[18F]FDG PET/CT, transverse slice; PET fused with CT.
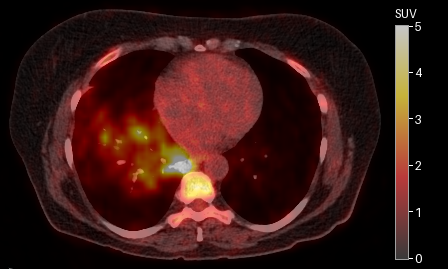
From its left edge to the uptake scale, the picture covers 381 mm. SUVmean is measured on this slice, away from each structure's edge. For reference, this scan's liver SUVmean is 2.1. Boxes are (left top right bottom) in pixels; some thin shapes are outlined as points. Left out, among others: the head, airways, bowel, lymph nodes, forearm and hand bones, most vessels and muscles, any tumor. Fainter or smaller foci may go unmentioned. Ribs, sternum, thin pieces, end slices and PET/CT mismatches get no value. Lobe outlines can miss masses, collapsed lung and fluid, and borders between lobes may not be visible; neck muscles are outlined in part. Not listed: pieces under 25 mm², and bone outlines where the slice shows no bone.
The slice passes through the chest.
Left lower lobe, (221 109 320 223), SUVmean 0.4, well below the liver. Right lower lobe (72 129 180 229) and (75 89 139 119): SUVmean 0.8, well below the liver. Right middle lobe, (90 50 171 102), SUVmean 0.5, well below the liver. The left upper lobe is at (237 49 319 128), SUVmean 0.2, well below the liver. Myocardium outline 240,69 252,70 260,78 265,89 265,105 262,116 245,136 227,140 227,135 242,127 257,108 258,90 252,78 237,77 219,99 204,105 199,112 197,107 221,78: SUVmean 1.1, below the liver. The left atrium is at (181 120 223 151), SUVmean 1.4, below the liver. Right atrium, (152 83 194 137), SUVmean 1.4, below the liver. Left ventricle, (198 77 257 136), SUVmean 1.2, below the liver. Right ventricle, (170 55 242 106), SUVmean 1.3, below the liver. Aorta, (204 153 228 180), SUVmean 1.2, below the liver. Left deep back muscles (204 220 245 243): SUVmean 0.8. Right deep back muscles (157 221 194 246): SUVmean 0.7. Sternum at (195 43 203 50). Vertebrae (parts of two levels), (181 172 214 203) and (170 204 229 226) and (198 227 202 240), SUVmean 3.3. Right ribs at (95 50 117 68) and (72 92 80 111) and (66 140 72 168) and (167 215 172 223) and (107 224 162 237). Left ribs at (289 60 309 77) and (318 95 326 112) and (320 140 325 162) and outline 301,201 305,201 305,203 299,213 279,228 263,231 247,226 252,224 266,226 277,223 285,218 and (225 211 234 220).
There is a focus of increased uptake in the chest, right of the midline, next to the spine (peak above SUV 5, the top of the scale), at (159 142 195 177). There is a focus of increased uptake in the right lung field (peak SUV 4.4 in this picture), at (130 126 149 142). Focal uptake in the right lung field, at (101 132 108 143): peak SUV 3.7 in this picture. There is a focus of increased uptake in the right lung field (peak SUV 3.4 in this picture), at (138 167 152 184).